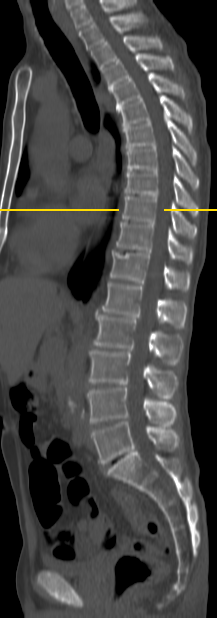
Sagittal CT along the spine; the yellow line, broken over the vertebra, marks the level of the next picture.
The line runs through the body of T10.
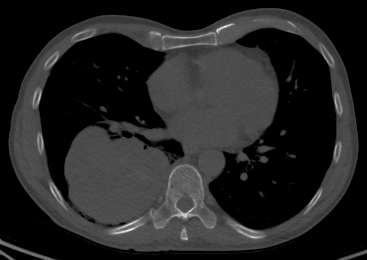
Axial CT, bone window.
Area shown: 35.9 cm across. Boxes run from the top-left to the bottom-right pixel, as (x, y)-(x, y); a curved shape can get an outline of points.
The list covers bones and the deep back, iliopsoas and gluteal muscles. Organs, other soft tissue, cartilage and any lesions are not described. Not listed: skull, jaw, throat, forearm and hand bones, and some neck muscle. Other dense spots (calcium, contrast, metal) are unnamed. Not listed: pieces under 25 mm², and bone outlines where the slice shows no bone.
Part of T9 at (181, 227)-(186, 239). T10 at (153, 165)-(215, 228). Left rib 5 at (288, 22)-(299, 33). The left rib 6 is at (320, 45)-(334, 67). The left rib 7 is at (334, 93)-(342, 115). The left rib 8 is at (333, 142)-(340, 162). The left rib 9 is at (304, 190)-(321, 213). Left rib 10: (226, 219)-(264, 238). Right rib 5 at (70, 30)-(93, 42). Right rib 6: (44, 52)-(57, 70). The right rib 7 is at (33, 88)-(40, 109). Right rib 8: (37, 133)-(43, 155). Right rib 9: (50, 182)-(66, 209). Right rib 10: (109, 216)-(146, 233) and (149, 211)-(155, 218). The sternum is at (160, 32)-(218, 48). Left paraspinal muscles: (189, 221)-(235, 242). The right paraspinal muscles are at (136, 222)-(179, 240).